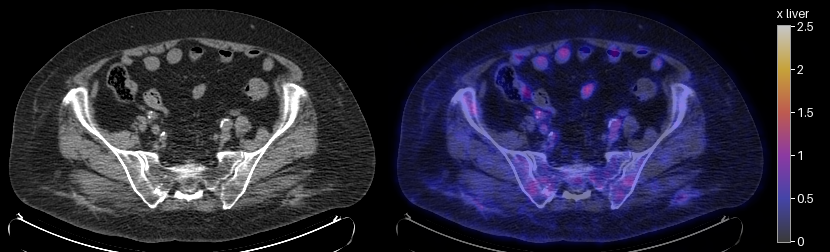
18F-FDG PET/CT, axial slice; CT on the left, PET fused with CT on the right.
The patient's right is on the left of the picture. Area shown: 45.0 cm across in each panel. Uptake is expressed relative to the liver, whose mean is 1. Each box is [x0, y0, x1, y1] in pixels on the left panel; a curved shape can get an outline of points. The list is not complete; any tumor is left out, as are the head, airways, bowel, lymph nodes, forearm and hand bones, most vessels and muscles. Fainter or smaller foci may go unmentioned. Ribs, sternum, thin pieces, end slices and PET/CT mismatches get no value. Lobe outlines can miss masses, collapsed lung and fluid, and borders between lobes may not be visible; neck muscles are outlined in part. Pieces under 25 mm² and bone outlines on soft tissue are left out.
Pelvis.
[{"structure": "left iliac artery", "location": "[220, 119, 231, 129]"}, {"structure": "right iliac artery", "location": "[147, 112, 156, 120]"}, {"structure": "left iliac vein", "location": "[220, 131, 230, 141]"}, {"structure": "right iliac vein", "location": "[151, 125, 159, 134]"}, {"structure": "left deep back muscles", "location": "[194, 196, 217, 210]", "uptake": "mean uptake 0.3 times the liver's"}, {"structure": "right deep back muscles", "location": "[162, 198, 182, 210]"}, {"structure": "left gluteus maximus", "location": "[244, 168, 305, 204]", "uptake": "mean uptake 0.3 times the liver's"}, {"structure": "right gluteus maximus", "location": "[72, 171, 139, 212]", "uptake": "mean uptake 0.4 times the liver's"}, {"structure": "left gluteus medius", "location": "outline 307,106 313,111 315,119 311,151 269,175 253,180 253,174 262,159 298,125", "uptake": "mean uptake 0.3 times the liver's"}, {"structure": "right gluteus medius", "location": "[58, 119, 124, 179]", "uptake": "mean uptake 0.4 times the liver's"}, {"structure": "left iliacus", "location": "outline 281,100 284,104 284,121 280,127 256,148 245,148 244,142 251,140 259,130 269,129 276,121", "uptake": "mean uptake 0.3 times the liver's"}, {"structure": "left psoas", "location": "[234, 117, 250, 135]", "uptake": "mean uptake 0.3 times the liver's"}, {"structure": "right iliopsoas", "location": "[100, 116, 148, 148]", "uptake": "mean uptake 0.3 times the liver's"}, {"structure": "left ilium", "location": "outline 286,84 294,84 304,92 298,99 295,117 265,149 255,164 243,193 229,208 224,208 220,197 222,186 234,175 236,167 244,157 243,153 261,148 285,122 283,88", "uptake": "mean uptake 0.6 times the liver's"}, {"structure": "right ilium", "location": "outline 77,88 84,88 86,91 87,112 96,129 115,147 141,152 145,176 162,198 153,208 133,189 116,155 83,126 71,105 63,104 66,95", "uptake": "mean uptake 0.6 times the liver's"}, {"structure": "sacrum", "location": "[142, 151, 243, 200]", "uptake": "mean uptake 0.6 times the liver's"}]